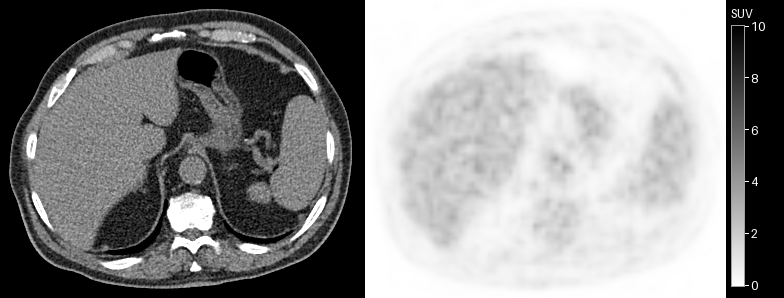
FDG PET/CT, transverse slice; CT on the left, PET in inverted gray scale on the right.
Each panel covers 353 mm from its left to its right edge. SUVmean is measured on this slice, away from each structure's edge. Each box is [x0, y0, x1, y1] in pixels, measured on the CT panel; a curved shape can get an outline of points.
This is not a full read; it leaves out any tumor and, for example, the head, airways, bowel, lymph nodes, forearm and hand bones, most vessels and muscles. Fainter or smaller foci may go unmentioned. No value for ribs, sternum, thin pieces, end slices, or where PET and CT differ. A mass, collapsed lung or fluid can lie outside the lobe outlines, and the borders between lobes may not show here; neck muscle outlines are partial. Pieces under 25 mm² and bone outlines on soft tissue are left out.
Level of the lung bases and upper abdomen.
The liver is at [35, 47, 182, 249], SUVmean 2.1. Left lower lobe: [226, 226, 281, 242]. The right lower lobe is at [111, 224, 159, 254]. The spleen is at [246, 95, 325, 209], SUVmean 2.0. Stomach [175, 49, 244, 155]: SUVmean 1.3. Aorta, [178, 156, 205, 185], SUVmean 2.0. Inferior vena cava: [142, 142, 161, 158]. Portal and splenic vein: [252, 147, 264, 163]. Left deep back muscles [200, 249, 253, 269]: SUVmean 0.7. Right deep back muscles [137, 250, 190, 274]: SUVmean 0.7. Vertebrae (parts of two levels), [168, 198, 213, 231] and [171, 236, 221, 252] and [191, 261, 199, 271], SUVmean 1.8. The right ribs are at [48, 87, 64, 106] and [28, 135, 36, 158] and [32, 193, 53, 229] and [105, 258, 141, 268]. Left ribs at [295, 66, 318, 91] and [328, 132, 333, 161] and [291, 198, 324, 240] and [238, 244, 267, 252].